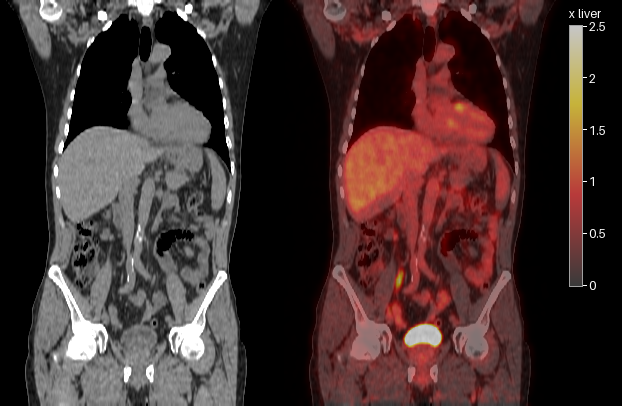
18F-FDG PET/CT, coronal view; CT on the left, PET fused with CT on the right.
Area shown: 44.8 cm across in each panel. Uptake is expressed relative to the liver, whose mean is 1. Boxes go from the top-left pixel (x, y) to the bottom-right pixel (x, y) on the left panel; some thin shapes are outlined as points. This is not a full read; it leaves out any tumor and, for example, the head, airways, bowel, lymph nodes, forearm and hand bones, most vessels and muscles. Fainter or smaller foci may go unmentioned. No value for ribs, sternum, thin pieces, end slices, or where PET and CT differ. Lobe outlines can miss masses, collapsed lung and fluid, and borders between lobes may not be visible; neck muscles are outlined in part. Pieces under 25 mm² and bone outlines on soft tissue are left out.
The plane lies in the middle of the trunk.
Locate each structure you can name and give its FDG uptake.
On this slice:
Bladder: (119, 322) to (157, 349); peak above the display maximum of 2.5 x liver
Liver: (59, 128) to (174, 221); here 1.0 times the whole liver's mean
Lower lobe of the left lung: (207, 122) to (229, 168); about 0.2 x liver
Lower lobe of the right lung: outline (75, 94) (83, 94) (91, 103) (94, 103) (106, 119) (117, 122) (120, 127) (111, 127) (110, 124) (92, 124) (91, 127) (84, 127) (83, 130) (78, 130) (72, 140) (65, 146) (68, 131) (70, 130); about 0.2 x liver
Middle lobe of the right lung: (81, 87) to (130, 127); about 0.2 x liver
Upper lobe of the left lung: (155, 12) to (223, 124); about 0.2 x liver
Upper lobe of the right lung: (76, 16) to (138, 93); about 0.2 x liver
Pancreas: (166, 172) to (182, 190); about 0.6 x liver
Spleen: (207, 150) to (225, 211); about 0.7 x liver
Stomach with its contents: (165, 147) to (201, 171); about 0.6 x liver
Heart muscle: outline (171, 103) (190, 103) (199, 112) (203, 112) (210, 125) (210, 133) (204, 143) (180, 143) (179, 140) (172, 140) (172, 137) (168, 136) (166, 131) (163, 130) (161, 122) (165, 122) (180, 137) (184, 137) (185, 141) (200, 141) (201, 137) (204, 137) (206, 133) (205, 122) (196, 115) (195, 111) (190, 111) (189, 108) (171, 108)
Right atrium: (128, 103) to (160, 136); about 0.8 x liver
Left ventricle: (161, 106) to (205, 140); about 0.8 x liver
Right ventricle: (155, 128) to (171, 140)
Aorta: (134, 178) to (154, 246) and (150, 47) to (170, 61) and (151, 103) to (157, 108); about 0.7 x liver
Left iliac artery: outline (139, 247) (139, 258) (141, 264) (149, 277) (144, 277) (144, 275) (135, 268) (133, 261) (134, 253) (139, 249)
Left external iliac artery: (166, 315) to (170, 321)
Right iliac artery: (126, 253) to (134, 286)
Right external iliac artery: (103, 312) to (106, 314)
Left external iliac or femoral vein: (168, 319) to (173, 327)
Right external iliac vein: (102, 315) to (107, 324)
IVC: (119, 172) to (136, 252); about 0.8 x liver
Pulmonary artery: (144, 69) to (165, 90); about 0.7 x liver
Left gluteus medius: (218, 290) to (230, 327)
Right gluteus medius: (36, 287) to (55, 339); about 0.3 x liver
Left gluteus minimus: (208, 290) to (223, 336); about 0.3 x liver
Right gluteus minimus: (54, 284) to (66, 339); about 0.3 x liver
Left iliopsoas muscle: (167, 275) to (210, 324) and (194, 353) to (212, 374); about 0.2 x liver
Right iliopsoas muscle: (67, 265) to (110, 324) and (65, 362) to (79, 377); about 0.3 x liver
Left iliac bone and acetabulum: outline (218, 272) (225, 272) (226, 277) (214, 290) (212, 299) (206, 306) (204, 327) (200, 333) (189, 333) (185, 343) (179, 346) (176, 352) (172, 352) (169, 346) (170, 331) (172, 328) (183, 328) (184, 325) (192, 324) (210, 293); about 0.3 x liver
Left pubis: (146, 365) to (153, 383)
Right iliac bone and acetabulum: outline (51, 265) (58, 265) (61, 277) (84, 321) (90, 322) (91, 325) (102, 325) (105, 328) (107, 346) (103, 352) (100, 352) (98, 344) (93, 343) (93, 340) (89, 339) (88, 336) (75, 336) (73, 333) (70, 309) (67, 305) (65, 294) (59, 284) (48, 274); about 0.3 x liver
Right pubis: (124, 365) to (130, 380)
Left clavicle: (185, 6) to (191, 11)
Right clavicle: (98, 12) to (106, 21)
Left femur: (181, 337) to (204, 358); about 0.1 x liver
Right femur: (66, 334) to (96, 358); about 0.3 x liver
Right humerus: (40, 0) to (61, 21); about 0.1 x liver
Vertebra: (137, 0) to (152, 15)
Right ribs: (130, 0) to (133, 5) and (103, 19) to (110, 30) and (87, 37) to (93, 46) and (77, 66) to (80, 74) and (70, 91) to (74, 99) and (67, 109) to (70, 118) and (65, 125) to (67, 136) and (59, 144) to (63, 152) and (54, 166) to (57, 177) and (56, 187) to (59, 196)
Left ribs: (177, 9) to (186, 21) and (198, 28) to (204, 36) and (212, 56) to (215, 65) and (218, 78) to (222, 86) and (223, 100) to (225, 108) and (224, 119) to (228, 127) and (226, 137) to (231, 149) and (231, 162) to (234, 174) and (228, 191) to (231, 202)
There is increased uptake outside the named organs at (114, 278) to (116, 283) (up to 2.2 x liver).